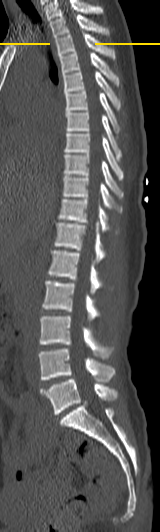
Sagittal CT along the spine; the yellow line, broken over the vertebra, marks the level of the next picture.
The line crosses the T3 vertebral body.
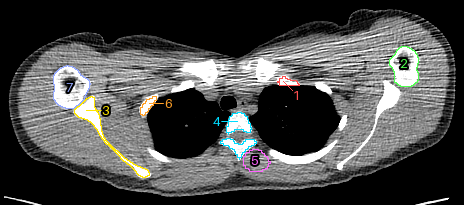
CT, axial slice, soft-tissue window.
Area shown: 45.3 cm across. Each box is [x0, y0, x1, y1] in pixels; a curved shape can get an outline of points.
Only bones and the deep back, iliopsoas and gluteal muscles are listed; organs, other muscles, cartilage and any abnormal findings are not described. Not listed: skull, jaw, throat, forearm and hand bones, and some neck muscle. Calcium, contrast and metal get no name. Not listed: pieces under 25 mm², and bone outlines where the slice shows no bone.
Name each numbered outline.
1: left 1st rib
2: left humerus
3: right scapula
4: T3 vertebra
5: left deep back muscles
6: right 2nd rib
7: right humerus
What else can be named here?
Left 2nd rib: [317, 84, 331, 94]
Left 3rd rib: [339, 116, 345, 129]
Left 4th rib: outline 332,143 335,143 324,154 310,162 288,163 269,152 272,150 288,156 307,156 319,152
Right 1st rib: [172, 83, 193, 92]
Right 3rd rib: [149, 150, 168, 160]
Sternum: [240, 62, 252, 71] and [220, 64, 228, 72]
Left clavicle: [254, 59, 280, 81]
Right clavicle: [179, 61, 218, 84]
Left scapula: outline 384,81 399,90 397,100 378,117 364,145 338,168 338,163 353,153 369,135 383,94
Right deep back muscles: [208, 149, 234, 171]